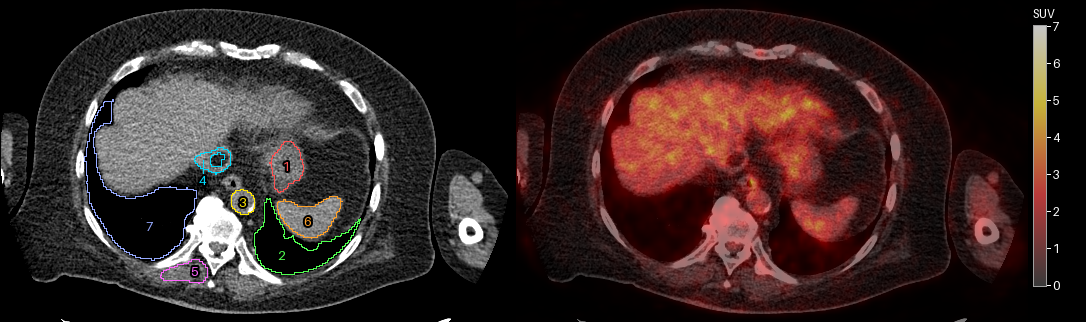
18F-FDG PET/CT, transverse slice; left: CT; right: fused PET/CT.
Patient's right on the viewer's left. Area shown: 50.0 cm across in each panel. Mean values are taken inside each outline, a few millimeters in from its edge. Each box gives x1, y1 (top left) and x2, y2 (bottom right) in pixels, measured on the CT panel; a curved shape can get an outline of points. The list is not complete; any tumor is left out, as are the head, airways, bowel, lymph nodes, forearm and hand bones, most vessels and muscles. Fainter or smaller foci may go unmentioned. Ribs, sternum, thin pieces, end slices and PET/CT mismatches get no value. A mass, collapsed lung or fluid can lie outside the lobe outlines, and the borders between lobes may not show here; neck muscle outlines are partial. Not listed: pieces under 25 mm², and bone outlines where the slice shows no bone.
Lower chest and upper abdomen.
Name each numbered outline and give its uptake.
1: stomach, SUVmean 2.3, below the liver
2: left lower lobe, SUVmean 0.8, well below the liver
3: aorta, SUVmean 2.1, below the liver
4: inferior vena cava, SUVmean 2.6, similar to the liver
5: right deep back muscles, SUVmean 0.8
6: spleen, SUVmean 2.1, below the liver
7: right lower lobe, SUVmean 0.6, well below the liver
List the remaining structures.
Liver: x1=97 y1=78 x2=240 y2=191; SUVmean 2.9
Right middle lobe: outline 147,67 151,68 143,75 139,85 120,88 111,100 104,100 121,79
Left upper lobe: x1=369 y1=149 x2=374 y2=169
Right ventricle: x1=238 y1=93 x2=310 y2=132
Left deep back muscles: x1=218 y1=266 x2=263 y2=295; SUVmean 0.7
Left humerus: x1=459 y1=218 x2=482 y2=244; SUVmean 1.2
Sternum: x1=233 y1=49 x2=254 y2=59
Vertebrae (parts of two levels): outline 214,204 234,215 240,222 240,231 229,238 234,231 231,221 225,218 218,218 213,223 209,221 207,229 210,235 223,240 209,240 207,246 213,252 208,252 200,249 204,229 192,226 195,225 197,210 and x1=221 y1=241 x2=234 y2=255 and x1=200 y1=250 x2=231 y2=272
Right ribs: x1=114 y1=58 x2=140 y2=80 and x1=86 y1=101 x2=96 y2=125 and x1=77 y1=152 x2=83 y2=177 and x1=84 y1=209 x2=111 y2=248 and outline 188,226 198,233 199,243 181,261 158,266 190,240
Left ribs: x1=341 y1=82 x2=365 y2=112 and x1=375 y1=135 x2=382 y2=160 and x1=371 y1=184 x2=379 y2=211 and x1=324 y1=235 x2=359 y2=271 and outline 242,238 254,261 269,275 279,279 279,282 272,282 251,273 236,248